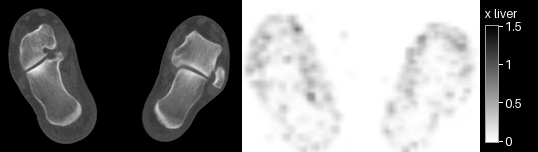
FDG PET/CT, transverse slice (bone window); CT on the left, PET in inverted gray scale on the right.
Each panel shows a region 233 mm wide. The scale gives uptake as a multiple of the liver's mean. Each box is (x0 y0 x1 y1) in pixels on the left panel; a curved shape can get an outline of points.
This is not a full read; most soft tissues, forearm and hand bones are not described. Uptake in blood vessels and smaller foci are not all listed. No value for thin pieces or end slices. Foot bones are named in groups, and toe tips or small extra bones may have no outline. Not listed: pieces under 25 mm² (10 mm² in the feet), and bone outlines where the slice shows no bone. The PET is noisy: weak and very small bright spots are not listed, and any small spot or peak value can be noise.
The slice passes through the ankles or feet.
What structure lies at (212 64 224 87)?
Left fibula.
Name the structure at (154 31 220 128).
Left tarsal bones, about 0.1 x liver.
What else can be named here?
Right tarsal bones: (19 24 81 125); about 0.1 x liver